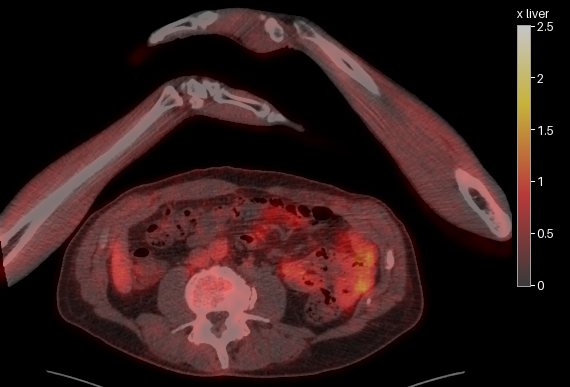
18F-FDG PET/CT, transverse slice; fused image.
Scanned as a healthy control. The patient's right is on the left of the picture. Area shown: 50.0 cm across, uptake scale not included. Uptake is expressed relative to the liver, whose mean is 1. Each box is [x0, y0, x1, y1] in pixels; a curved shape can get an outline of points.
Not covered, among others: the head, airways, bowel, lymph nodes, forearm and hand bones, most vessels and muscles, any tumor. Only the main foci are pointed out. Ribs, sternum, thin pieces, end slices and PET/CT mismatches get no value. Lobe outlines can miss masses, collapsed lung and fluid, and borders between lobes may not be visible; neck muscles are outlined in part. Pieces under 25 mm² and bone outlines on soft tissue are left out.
Abdomen.
The liver is at [110, 229, 132, 296], here 0.8 times the whole liver's mean. The aorta is at [207, 240, 226, 259], mean uptake 0.8 times the liver's. Inferior vena cava [189, 248, 209, 267]: mean uptake 0.7 times the liver's. Left deep back muscles, [232, 327, 300, 368], mean uptake 0.2 times the liver's. Right deep back muscles [149, 335, 216, 369]: mean uptake 0.3 times the liver's. The left psoas is at [244, 266, 285, 317], mean uptake 0.2 times the liver's. The right psoas is at [158, 267, 188, 322], mean uptake 0.2 times the liver's. The vertebrae (parts of two levels) are at [172, 267, 266, 340] and outline 228,327 237,332 237,337 225,344 228,362 223,368 217,349 211,343 198,342 198,338 208,329 220,340, mean uptake 0.6 times the liver's. Left rib: [386, 250, 393, 268].